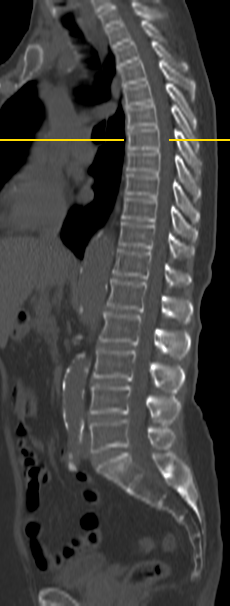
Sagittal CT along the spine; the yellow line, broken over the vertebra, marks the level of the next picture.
Level: T7.
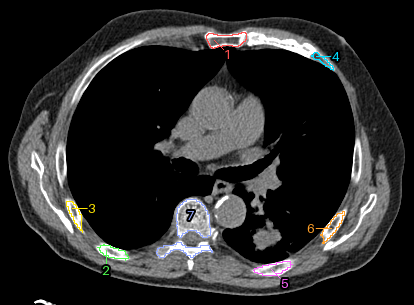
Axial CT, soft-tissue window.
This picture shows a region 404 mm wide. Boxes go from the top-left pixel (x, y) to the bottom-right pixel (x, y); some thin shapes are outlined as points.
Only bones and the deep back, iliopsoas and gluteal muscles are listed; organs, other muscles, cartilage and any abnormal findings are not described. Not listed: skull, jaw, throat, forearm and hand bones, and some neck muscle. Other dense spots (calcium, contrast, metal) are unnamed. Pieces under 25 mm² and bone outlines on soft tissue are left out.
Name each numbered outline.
1: sternum
2: right 7th rib
3: right 6th rib
4: left 4th rib
5: left 7th rib
6: left 6th rib
7: T7 vertebra
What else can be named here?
Part of T6: (188, 261) to (192, 267)
Left 5th rib: (351, 141) to (361, 183)
Right 4th rib: outline (129, 39) (132, 43) (124, 52) (108, 61) (88, 82) (81, 96) (71, 103) (88, 71)
Right 5th rib: (57, 147) to (65, 186)
Left scapula: outline (372, 194) (375, 195) (375, 202) (362, 217) (353, 233) (335, 246) (324, 249) (328, 241) (335, 242) (355, 228) (360, 218) (361, 209)
Right scapula: outline (33, 153) (37, 155) (43, 166) (42, 187) (52, 205) (69, 220) (72, 232) (50, 206) (41, 190) (39, 174) (31, 165)
Left deep back muscles: (196, 254) to (235, 277)
Right deep back muscles: (148, 253) to (185, 272)